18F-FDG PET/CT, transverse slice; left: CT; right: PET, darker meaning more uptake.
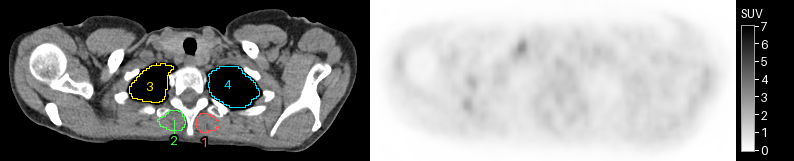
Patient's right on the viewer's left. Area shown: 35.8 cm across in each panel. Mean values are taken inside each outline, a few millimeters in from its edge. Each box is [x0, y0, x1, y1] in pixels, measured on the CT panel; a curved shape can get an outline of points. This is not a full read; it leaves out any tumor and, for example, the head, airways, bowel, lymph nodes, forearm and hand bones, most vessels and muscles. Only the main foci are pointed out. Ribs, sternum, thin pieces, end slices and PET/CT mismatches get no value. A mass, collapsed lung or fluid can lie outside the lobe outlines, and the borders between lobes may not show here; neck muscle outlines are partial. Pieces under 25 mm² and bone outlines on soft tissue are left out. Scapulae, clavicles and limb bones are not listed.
Level of the thoracic inlet.
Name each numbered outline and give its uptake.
1: left paraspinal muscles, mean SUV 1.1
2: right paraspinal muscles, mean SUV 1.3
3: upper lobe of the right lung, mean SUV 0.7
4: upper lobe of the left lung, mean SUV 0.6
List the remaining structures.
Vertebrae (parts of three levels): [175, 68, 196, 75] and [175, 72, 202, 94] and outline 172,99 176,99 186,108 194,107 197,102 198,104 206,102 205,106 198,110 192,118 191,134 187,134 186,116 170,103 and [198, 99, 206, 103] and [209, 107, 222, 117] and [157, 108, 168, 115]; mean SUV 1.5
Right ribs: [125, 70, 139, 79] and [170, 77, 173, 84] and [115, 93, 127, 102] and [145, 108, 153, 112]
Left ribs: [243, 68, 259, 79] and [263, 91, 273, 101] and [213, 101, 226, 113] and [240, 106, 264, 115]